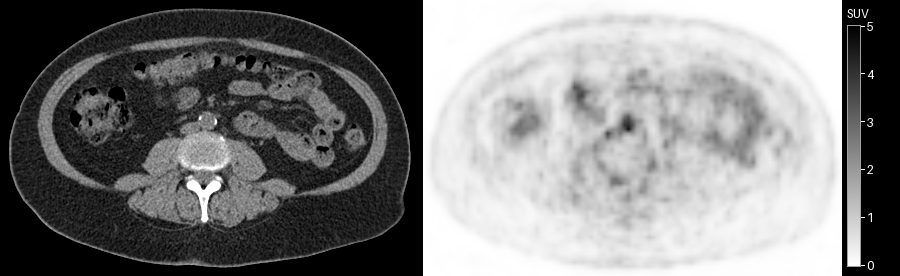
FDG PET/CT, transverse slice; CT on the left, PET in inverted gray scale on the right.
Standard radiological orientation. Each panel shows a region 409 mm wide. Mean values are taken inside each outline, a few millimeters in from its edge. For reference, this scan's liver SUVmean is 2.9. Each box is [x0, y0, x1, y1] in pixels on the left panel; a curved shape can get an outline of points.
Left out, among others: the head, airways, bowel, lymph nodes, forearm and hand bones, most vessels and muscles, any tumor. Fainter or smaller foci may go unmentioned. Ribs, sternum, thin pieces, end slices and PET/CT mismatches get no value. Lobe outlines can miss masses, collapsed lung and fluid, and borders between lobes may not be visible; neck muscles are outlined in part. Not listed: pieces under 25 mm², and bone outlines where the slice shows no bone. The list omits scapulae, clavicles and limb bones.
Abdominal level.
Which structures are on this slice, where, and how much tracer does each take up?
Aorta [197, 111, 216, 128]: SUVmean about 3.1, similar to the liver. Inferior vena cava at [182, 122, 198, 131]. Left deep back muscles [211, 185, 272, 224]: SUVmean about 0.9. Right deep back muscles [133, 185, 198, 221]: SUVmean about 1.0. Left psoas, [233, 142, 262, 178], SUVmean about 1.4. The right psoas is at [145, 139, 178, 173], SUVmean about 1.5. The vertebra is at outline 191,180 198,183 202,191 210,183 219,183 219,187 207,199 205,221 202,219 199,195 186,185.